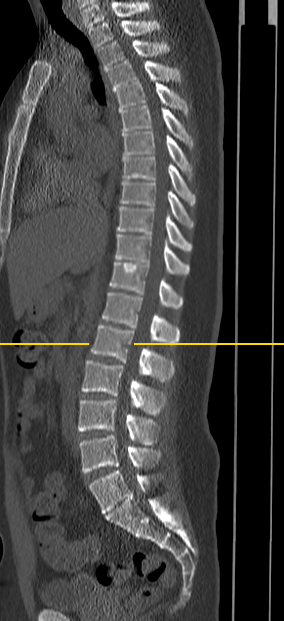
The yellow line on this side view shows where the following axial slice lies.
The slice is at L2.
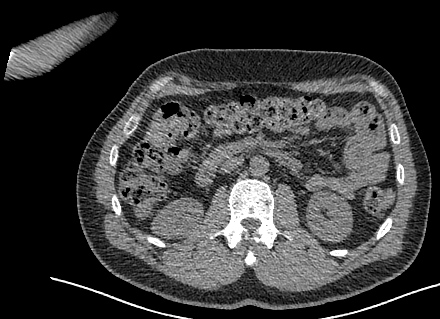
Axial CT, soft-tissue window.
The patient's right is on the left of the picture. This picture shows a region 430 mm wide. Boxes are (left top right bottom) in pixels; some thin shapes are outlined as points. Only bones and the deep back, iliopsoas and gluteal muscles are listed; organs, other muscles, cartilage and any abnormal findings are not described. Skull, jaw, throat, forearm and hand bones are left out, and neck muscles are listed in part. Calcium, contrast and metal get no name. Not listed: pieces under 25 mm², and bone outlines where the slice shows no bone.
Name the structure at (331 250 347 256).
Left rib 12.
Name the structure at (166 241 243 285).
Right paraspinal muscles.
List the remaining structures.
Left rib 9: (391 124 399 143)
Part of L1: (246 252 254 263)
Right psoas muscle: (208 189 227 225)
Right rib 10: (111 146 117 163)
Left paraspinal muscles: (260 240 328 288)
Left rib 10: (397 164 404 182)
Right rib 11: (112 197 120 214)
Right rib 9: (124 123 136 132)
L2: (211 180 277 248)
Left rib 11: (377 218 391 239)
Left psoas muscle: (275 184 297 226)
Right rib 12: (147 237 163 246)